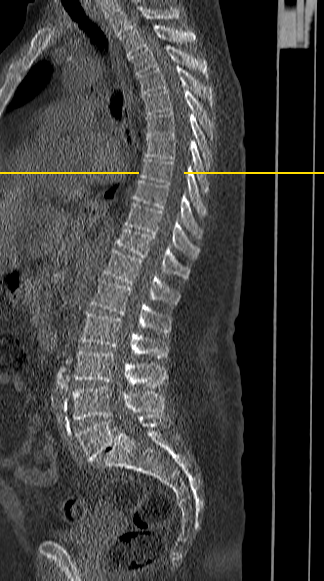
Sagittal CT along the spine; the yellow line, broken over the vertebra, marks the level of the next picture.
The slice is at T8.
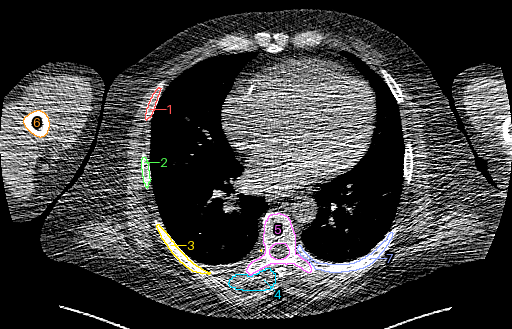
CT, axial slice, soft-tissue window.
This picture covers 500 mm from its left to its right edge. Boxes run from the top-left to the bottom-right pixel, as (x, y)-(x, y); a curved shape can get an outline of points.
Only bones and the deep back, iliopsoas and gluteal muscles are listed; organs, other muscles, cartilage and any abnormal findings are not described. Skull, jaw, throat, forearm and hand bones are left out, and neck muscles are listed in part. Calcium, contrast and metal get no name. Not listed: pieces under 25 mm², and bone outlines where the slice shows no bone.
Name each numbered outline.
1: right 6th rib
2: right 7th rib
3: right 8th rib
4: right deep back muscles
5: T8 vertebra
6: right humerus
7: left 8th rib
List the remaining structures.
Part of T7: (276, 267)-(284, 276)
Left 6th rib: (385, 74)-(402, 102)
Left 7th rib: (403, 147)-(412, 183)
Sternum: (265, 38)-(281, 51)
Left humerus: (502, 118)-(511, 144)
Left deep back muscles: (286, 268)-(327, 287)